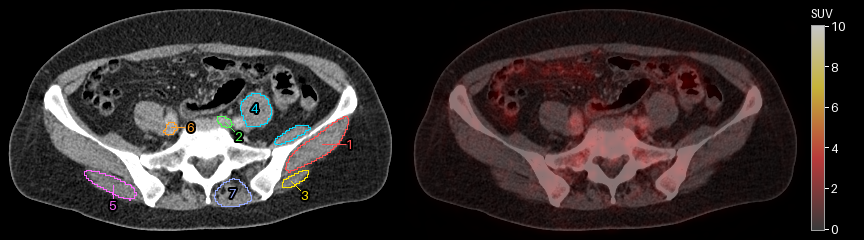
18F-FDG PET/CT, axial view; CT on the left, PET fused with CT on the right.
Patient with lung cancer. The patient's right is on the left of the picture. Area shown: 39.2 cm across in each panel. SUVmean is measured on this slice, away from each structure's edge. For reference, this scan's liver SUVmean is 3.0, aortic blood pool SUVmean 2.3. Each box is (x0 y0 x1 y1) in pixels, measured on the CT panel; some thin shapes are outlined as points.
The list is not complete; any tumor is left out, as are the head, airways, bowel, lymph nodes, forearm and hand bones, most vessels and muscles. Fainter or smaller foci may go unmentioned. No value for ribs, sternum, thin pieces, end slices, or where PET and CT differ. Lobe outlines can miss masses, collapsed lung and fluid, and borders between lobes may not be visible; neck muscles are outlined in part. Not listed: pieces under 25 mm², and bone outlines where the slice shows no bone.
The slice passes through the pelvis.
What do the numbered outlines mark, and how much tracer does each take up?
1: left gluteus medius, mean SUV 0.6
2: left iliac vein
3: left gluteus maximus
4: left psoas and iliacus, mean SUV 0.6
5: right gluteus maximus, mean SUV 0.6
6: right iliac vein
7: left paraspinal muscles, mean SUV 0.7
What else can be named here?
Left iliac artery: (234 116 244 127)
Right iliac artery: (166 111 176 121)
Right paraspinal muscles: (163 184 202 209); mean SUV 0.6
Right gluteus medius: outline 48,118 119,161 127,168 130,178 81,163 61,152 52,143 46,126; mean SUV 0.5
Right psoas muscle: (135 102 167 132); mean SUV 0.6
Right iliacus muscle: (98 133 137 150)
Left iliac bone: outline 346,84 351,85 356,96 354,109 300,141 288,153 271,194 263,200 251,186 251,181 268,166 274,148 293,144 330,118 340,103; mean SUV 1.3
Right iliac bone: outline 54,84 59,85 63,103 80,127 111,147 136,155 140,166 164,185 164,191 153,206 146,204 124,161 107,147 66,126 46,107 44,95; mean SUV 1.2
Sacrum: outline 214,127 224,128 238,144 268,148 270,155 232,167 227,177 211,185 208,195 202,184 185,180 182,170 169,170 164,166 149,169 140,161 141,155 153,155 170,148 186,128 207,130; mean SUV 1.6